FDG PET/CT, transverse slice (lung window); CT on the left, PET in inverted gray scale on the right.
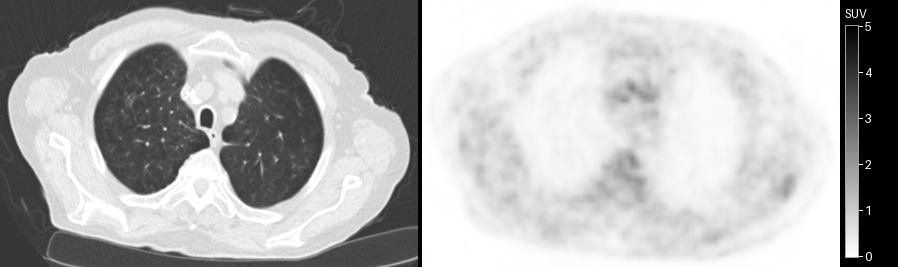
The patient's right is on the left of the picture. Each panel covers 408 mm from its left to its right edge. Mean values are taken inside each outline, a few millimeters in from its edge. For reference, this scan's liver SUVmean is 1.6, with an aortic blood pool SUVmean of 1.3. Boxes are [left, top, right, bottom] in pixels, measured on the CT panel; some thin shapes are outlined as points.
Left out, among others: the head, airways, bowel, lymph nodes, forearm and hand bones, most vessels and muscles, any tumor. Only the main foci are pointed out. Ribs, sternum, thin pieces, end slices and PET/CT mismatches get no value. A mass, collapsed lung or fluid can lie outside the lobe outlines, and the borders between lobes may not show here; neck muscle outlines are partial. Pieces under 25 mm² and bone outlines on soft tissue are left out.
Thoracic level.
Left upper lobe, [219, 58, 323, 208], SUVmean 0.2, well below the liver. The right upper lobe is at [93, 44, 209, 194], SUVmean 0.2, well below the liver. Left deep back muscles [199, 207, 229, 231]: SUVmean 0.6. The right deep back muscles are at [163, 203, 191, 225], SUVmean 0.7. Left scapula, outline 348,175 358,177 360,184 348,189 334,209 310,220 298,235 299,244 269,243 273,237 335,205, SUVmean 1.1. Right scapula outline 52,133 68,140 70,170 76,180 93,196 118,208 124,221 98,208 83,223 69,218 79,212 80,194 67,172 65,156 49,142: SUVmean 0.9. The sternum is at [190, 31, 245, 63]. Vertebrae (parts of two levels) [186, 150, 222, 179] and outline 189,180 192,180 192,189 198,198 202,198 210,184 214,184 228,203 232,216 224,216 211,202 196,211 188,199 164,208 163,204: SUVmean 1.5. The right ribs are at [98, 55, 123, 92] and [90, 141, 105, 173] and outline 181,171 181,184 155,208 129,205 121,199 126,195 146,197 156,194 170,186. The left ribs are at [306, 75, 325, 109] and outline 327,149 329,154 325,168 319,180 306,194 310,178 315,173 316,166 and outline 224,177 229,191 243,205 280,217 272,222 259,222 244,219 235,213 220,188.